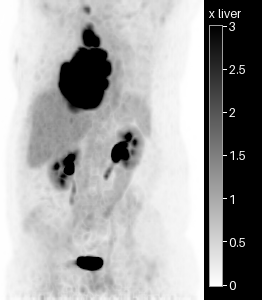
FDG PET maximum intensity projection (MIP), seen from 45° left of the front (left anterior oblique), from the shoulders to the upper thighs; darker means more uptake.
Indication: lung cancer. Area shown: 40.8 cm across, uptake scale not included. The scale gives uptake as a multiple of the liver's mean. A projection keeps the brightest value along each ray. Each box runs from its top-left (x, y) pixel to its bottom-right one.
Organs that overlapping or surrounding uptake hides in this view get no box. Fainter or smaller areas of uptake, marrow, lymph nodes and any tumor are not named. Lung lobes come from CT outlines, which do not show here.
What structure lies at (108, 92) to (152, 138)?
Spleen, around 0.8 on the scale as projected.
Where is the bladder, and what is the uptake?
At (71, 254) to (105, 273); peak above the display maximum of 3 x liver.
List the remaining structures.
Liver: (26, 85) to (106, 170); around 1.2 on the scale as projected
Left kidney: (109, 124) to (145, 173); peak above the display maximum of 3 x liver
Right kidney: (47, 143) to (84, 190); peak above the display maximum of 3 x liver
An area of increased uptake lies in the chest, right of the midline, covering (56, 47) to (113, 113); peak above the display maximum of 3 x liver. Focal uptake in the chest, left of the midline, at (79, 22) to (102, 47): peak above the display maximum of 3 x liver. Focal uptake in the lower neck or upper chest, near the midline, at (82, 7) to (91, 15): up to 2.1 x liver.